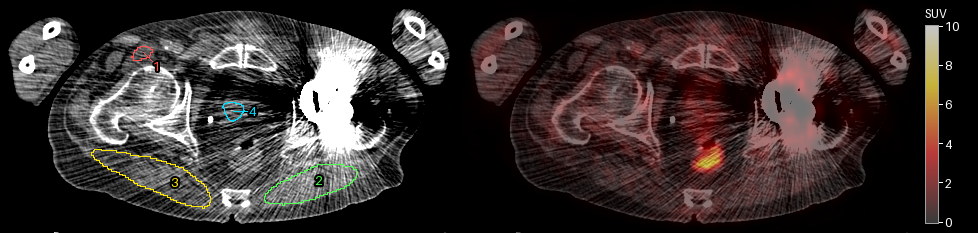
PET/CT with FDG, axial view; left: CT; right: fused PET/CT.
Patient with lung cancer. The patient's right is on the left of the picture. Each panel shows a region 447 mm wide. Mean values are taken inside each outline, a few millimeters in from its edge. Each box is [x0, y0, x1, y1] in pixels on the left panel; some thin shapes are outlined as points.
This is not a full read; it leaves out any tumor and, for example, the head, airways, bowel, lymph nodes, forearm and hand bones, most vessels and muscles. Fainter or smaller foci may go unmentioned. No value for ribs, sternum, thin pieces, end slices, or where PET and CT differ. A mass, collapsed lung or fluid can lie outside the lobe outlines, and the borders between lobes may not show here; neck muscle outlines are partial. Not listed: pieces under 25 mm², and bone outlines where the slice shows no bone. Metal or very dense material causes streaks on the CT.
The slice passes through the pelvis.
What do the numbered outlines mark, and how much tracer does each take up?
1: right iliopsoas
2: left gluteus maximus, SUVmean 0.7
3: right gluteus maximus, SUVmean 0.6
4: urinary bladder, peak SUV 2.3 in this picture
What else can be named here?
Right femoral artery: [160, 39, 172, 49]
Right femoral vein: [171, 43, 183, 52]
Right gluteus medius: [76, 115, 84, 125]
Left hip bone: [287, 109, 338, 148]; SUVmean 1.2
Left pubic bone: [245, 44, 275, 71]; SUVmean 1.3
Right hip bone around the acetabulum: [147, 83, 195, 149]; SUVmean 1.1
Right pubic bone: [208, 44, 241, 68]; SUVmean 1.4
Sacrum: [220, 189, 249, 206]
Left femur: [299, 75, 383, 149]; SUVmean 0.6
Right femur: [89, 65, 178, 143]; SUVmean 0.8
There is also increased uptake at [233, 147, 258, 168] (peak SUV 7.8 in this picture).